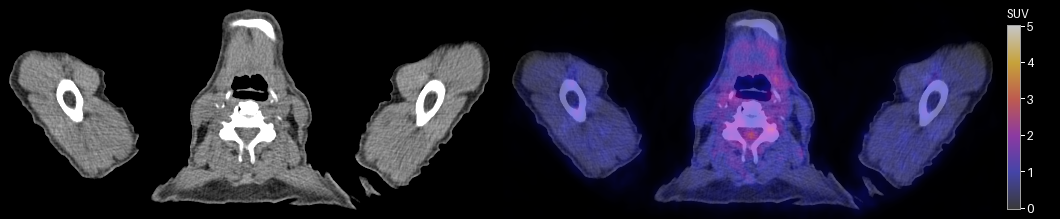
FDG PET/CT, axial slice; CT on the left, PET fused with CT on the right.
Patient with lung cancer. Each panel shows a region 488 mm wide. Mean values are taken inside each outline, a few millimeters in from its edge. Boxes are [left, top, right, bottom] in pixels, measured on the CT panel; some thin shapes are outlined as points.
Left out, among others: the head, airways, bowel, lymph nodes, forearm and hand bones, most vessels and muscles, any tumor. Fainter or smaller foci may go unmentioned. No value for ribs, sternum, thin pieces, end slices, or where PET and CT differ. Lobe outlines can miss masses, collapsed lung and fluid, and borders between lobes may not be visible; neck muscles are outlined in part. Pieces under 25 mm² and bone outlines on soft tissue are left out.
Level of the middle cervical spine.
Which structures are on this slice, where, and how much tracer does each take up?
The left paraspinal muscles (part) are at [258, 157, 270, 170]. Right paraspinal muscles (part) at [217, 157, 233, 170]. Left humerus, [415, 79, 444, 126], mean SUV 0.9. Right humerus [57, 79, 82, 122]: mean SUV 0.9. Cervical vertebrae (parts of two levels) [240, 101, 257, 113] and outline 236,107 242,118 252,119 259,112 262,120 273,126 274,136 269,141 258,141 253,147 252,161 249,144 258,135 258,126 233,128 242,143 241,150 235,139 220,136 223,123 232,121: mean SUV 1.8.